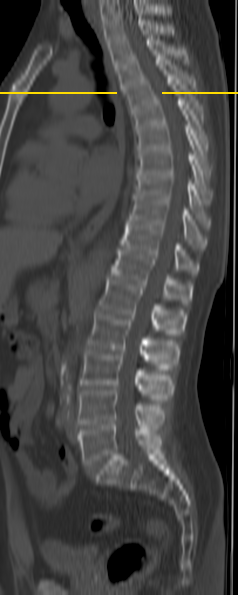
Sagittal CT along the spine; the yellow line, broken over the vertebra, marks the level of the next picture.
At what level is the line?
The line crosses the T5 vertebral body.
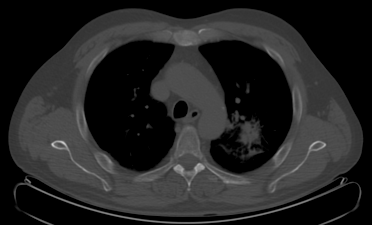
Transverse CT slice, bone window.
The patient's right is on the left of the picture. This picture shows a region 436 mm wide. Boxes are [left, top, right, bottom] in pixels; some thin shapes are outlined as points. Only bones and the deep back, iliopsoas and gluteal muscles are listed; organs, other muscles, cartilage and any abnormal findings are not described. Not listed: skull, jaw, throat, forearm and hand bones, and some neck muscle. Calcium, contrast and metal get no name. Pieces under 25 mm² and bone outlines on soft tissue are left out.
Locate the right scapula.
Outline 55,140 64,141 72,158 85,169 103,179 110,188 105,189 102,181 97,176 78,166 65,149 54,148 51,144.
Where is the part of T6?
At [194, 163, 202, 169] and [175, 165, 182, 169].
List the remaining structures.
Left rib 5: [273, 145, 290, 167]
Left paraspinal muscles: [193, 174, 220, 196]
Right rib 3: [87, 50, 106, 72]
Sternum: [171, 30, 200, 45]
Right rib 4: [77, 109, 86, 139]
T5: [175, 127, 201, 157] and [174, 166, 203, 184]
Left rib 4: [293, 88, 301, 120]
Right rib 6: outline 173,156 174,162 172,166 160,176 151,180 138,181 138,176 163,167
Left rib 6: outline 203,157 215,168 224,173 239,176 248,182 225,182 206,167
Right paraspinal muscles: [155, 175, 184, 197]
Right rib 5: [95, 153, 113, 173]
Left rib 3: [265, 47, 283, 66]
Left scapula: outline 317,140 322,141 325,145 318,150 311,151 300,166 294,171 282,176 276,182 274,189 270,190 270,184 283,174 295,168 305,158 310,144